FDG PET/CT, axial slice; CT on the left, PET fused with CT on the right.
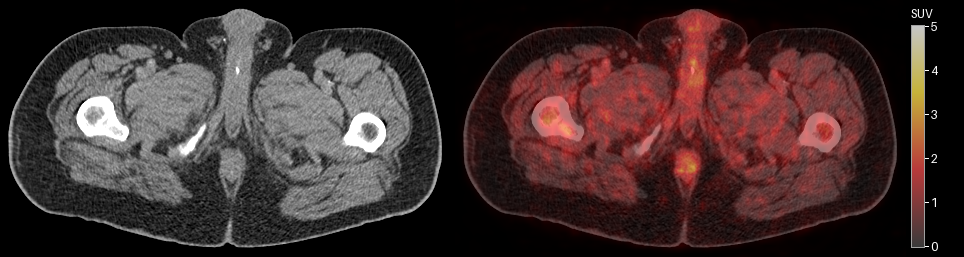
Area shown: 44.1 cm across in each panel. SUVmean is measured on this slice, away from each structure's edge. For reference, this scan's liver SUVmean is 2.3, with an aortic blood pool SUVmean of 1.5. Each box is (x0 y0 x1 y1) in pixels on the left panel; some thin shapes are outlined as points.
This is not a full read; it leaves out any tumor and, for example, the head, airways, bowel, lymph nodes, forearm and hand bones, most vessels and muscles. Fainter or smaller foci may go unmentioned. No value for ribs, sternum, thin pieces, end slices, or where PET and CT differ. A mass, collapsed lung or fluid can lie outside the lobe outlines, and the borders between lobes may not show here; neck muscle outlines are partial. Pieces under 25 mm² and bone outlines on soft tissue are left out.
Pelvis.
[{"structure": "left gluteus maximus", "location": "(285 162 389 216)", "uptake": "SUVmean 0.6"}, {"structure": "right gluteus maximus", "location": "(66 145 184 200)", "uptake": "SUVmean 0.8"}, {"structure": "right inferior pubic (ischiopubic) ramus and ischium", "location": "(179 125 204 155)"}, {"structure": "left femur", "location": "(340 113 385 151)", "uptake": "SUVmean 1.4"}, {"structure": "right femur", "location": "(76 96 128 141)", "uptake": "SUVmean 1.7"}]